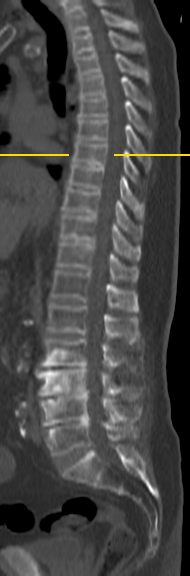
The yellow line on this side view shows where the following axial slice lies.
The line runs through the body of T7.
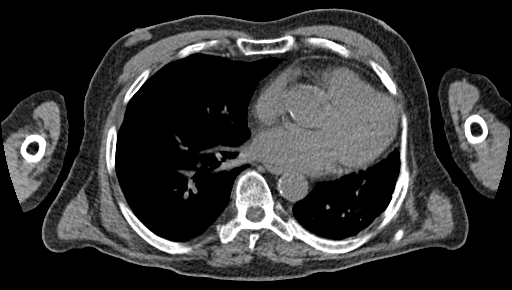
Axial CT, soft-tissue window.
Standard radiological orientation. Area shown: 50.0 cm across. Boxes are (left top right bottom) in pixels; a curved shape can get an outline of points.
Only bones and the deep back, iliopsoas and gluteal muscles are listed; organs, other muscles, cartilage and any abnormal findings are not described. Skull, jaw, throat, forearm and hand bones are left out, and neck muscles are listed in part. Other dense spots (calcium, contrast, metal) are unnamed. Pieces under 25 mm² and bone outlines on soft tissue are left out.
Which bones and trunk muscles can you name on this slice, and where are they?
Part of T6: (251 233 257 247). T7 vertebra at (220 171 291 243). The left 4th rib is at (334 44 348 55). Left 5th rib at (372 64 394 93). Left 6th rib at outline 404,174 407,174 404,197 394,214 380,226 385,220 386,210. Left 7th rib at outline 288,219 323,241 364,241 344,252 318,249 295,236. The right 4th rib is at (178 50 187 57). Right 5th rib: (124 71 146 101). Right 6th rib: (106 128 116 172). Right 7th rib at outline 121,205 158,238 190,249 167,252 149,243 129,223. The sternum is at (238 36 289 54). Left humerus at (465 115 487 143). Right humerus: (21 135 45 162). The left deep back muscles are at (258 233 303 258). Right deep back muscles: (211 233 248 258).